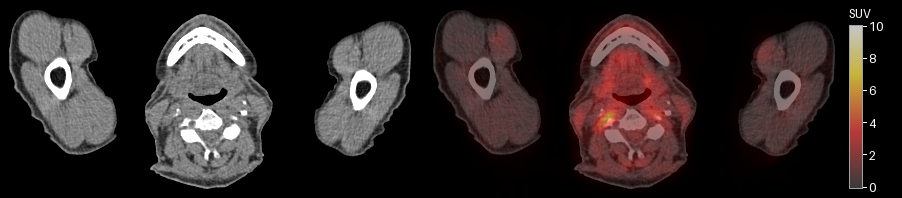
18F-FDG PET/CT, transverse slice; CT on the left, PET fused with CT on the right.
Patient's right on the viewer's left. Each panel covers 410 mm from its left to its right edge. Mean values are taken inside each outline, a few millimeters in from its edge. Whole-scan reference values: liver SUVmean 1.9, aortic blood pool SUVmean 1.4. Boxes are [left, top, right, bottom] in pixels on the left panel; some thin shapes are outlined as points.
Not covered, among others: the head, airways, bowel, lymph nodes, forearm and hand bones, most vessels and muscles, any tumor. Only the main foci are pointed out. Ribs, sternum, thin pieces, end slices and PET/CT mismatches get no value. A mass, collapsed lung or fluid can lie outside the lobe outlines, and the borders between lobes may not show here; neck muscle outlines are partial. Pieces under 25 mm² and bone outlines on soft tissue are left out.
Level of the middle cervical spine.
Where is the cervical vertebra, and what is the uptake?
At [196, 110, 221, 129] and [180, 118, 190, 126] and [225, 127, 239, 138] and [182, 130, 210, 158] and [213, 148, 218, 157]; SUVmean 1.4.
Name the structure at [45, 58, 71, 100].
Right humerus, SUVmean 0.5.
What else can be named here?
Left humerus: [350, 70, 375, 110]; SUVmean 0.5
Increased uptake at the level of the middle of the neck, right of the midline, in front of the spine covers [170, 51, 218, 133] (peak SUV 6.2 in this picture). A focus of increased uptake lies at the level of the middle of the neck, left of the midline, next to the spine, at [217, 73, 240, 122]; peak SUV 4.4 in this picture. Focal uptake at the level of the middle of the neck, far right of the midline, at [152, 111, 157, 124]: peak SUV 2.8 in this picture. There is a focus of increased uptake at the level of the middle of the neck, left of the midline, in front of the spine (peak SUV 2.7 in this picture), at [232, 84, 236, 94].